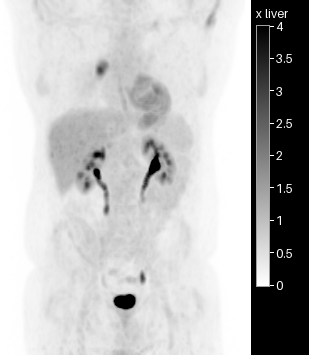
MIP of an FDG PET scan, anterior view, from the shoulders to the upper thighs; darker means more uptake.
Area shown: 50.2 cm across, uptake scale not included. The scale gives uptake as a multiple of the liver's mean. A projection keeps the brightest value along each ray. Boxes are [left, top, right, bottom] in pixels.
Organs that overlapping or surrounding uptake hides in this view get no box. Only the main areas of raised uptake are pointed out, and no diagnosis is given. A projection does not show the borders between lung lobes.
| Structure | Location | Uptake |
|---|---|---|
| heart | [97, 64, 169, 118] | peak uptake 2.1 times the liver's mean |
| liver | [47, 107, 143, 200] | projected value about 1.1 x the liver's mean |
| spleen | [136, 108, 194, 160] | projected value about 0.8 x the liver's mean |
| left kidney | [137, 134, 178, 193] | peak above 4 times the liver's mean, the top of the scale |
| right kidney | [70, 145, 108, 198] | peak above 4 times the liver's mean, the top of the scale |
| urinary bladder | [109, 292, 137, 310] | peak above 4 times the liver's mean, the top of the scale |
A focus of increased uptake lies in the chest, right of the midline, at [94, 59, 108, 78]; peak uptake 2.9 times the liver's mean. A focus of increased uptake lies at the level of the lower neck or upper chest, 17 cm left of the midline, at [206, 14, 212, 25]; peak uptake 1.6 times the liver's mean.
Further increased uptake at [139, 272, 144, 283] and [103, 204, 108, 213] (brightest of these: peak uptake 3.0 times the liver's mean) lies outside the named organs, though on this projection it may overlap them.